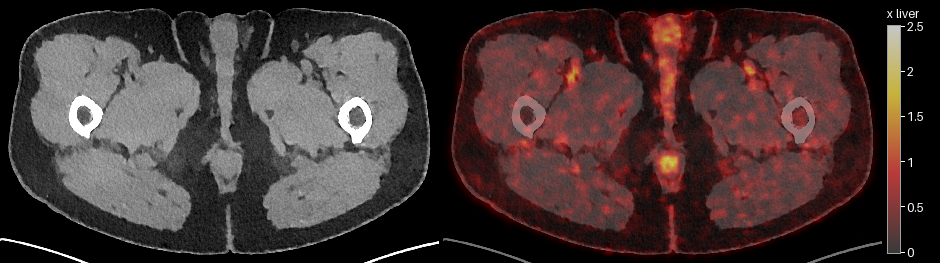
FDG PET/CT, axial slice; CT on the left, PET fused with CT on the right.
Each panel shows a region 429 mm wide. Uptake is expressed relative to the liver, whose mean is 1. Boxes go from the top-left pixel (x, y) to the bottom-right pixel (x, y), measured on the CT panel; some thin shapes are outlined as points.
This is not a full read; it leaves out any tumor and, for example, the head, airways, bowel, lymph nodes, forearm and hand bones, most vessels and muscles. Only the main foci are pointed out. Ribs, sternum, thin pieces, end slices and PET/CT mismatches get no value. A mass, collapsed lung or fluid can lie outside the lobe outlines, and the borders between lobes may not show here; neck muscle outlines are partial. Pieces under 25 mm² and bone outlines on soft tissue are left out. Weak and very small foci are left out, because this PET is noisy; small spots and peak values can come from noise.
Upper thighs.
The left gluteus maximus is at (269, 154) to (381, 226), mean uptake 0.3 times the liver's. The right gluteus maximus is at (60, 151) to (187, 226), mean uptake 0.3 times the liver's. Left femur (339, 96) to (372, 141): mean uptake 0.4 times the liver's. Right femur (67, 95) to (102, 137): mean uptake 0.3 times the liver's.